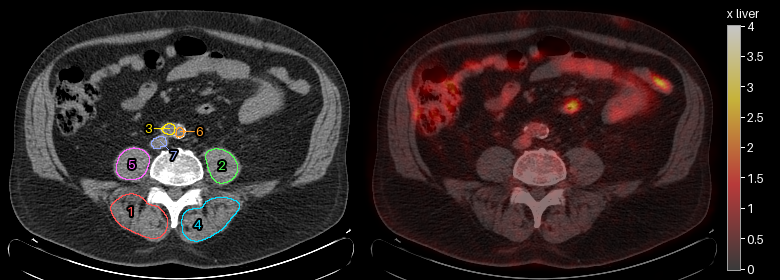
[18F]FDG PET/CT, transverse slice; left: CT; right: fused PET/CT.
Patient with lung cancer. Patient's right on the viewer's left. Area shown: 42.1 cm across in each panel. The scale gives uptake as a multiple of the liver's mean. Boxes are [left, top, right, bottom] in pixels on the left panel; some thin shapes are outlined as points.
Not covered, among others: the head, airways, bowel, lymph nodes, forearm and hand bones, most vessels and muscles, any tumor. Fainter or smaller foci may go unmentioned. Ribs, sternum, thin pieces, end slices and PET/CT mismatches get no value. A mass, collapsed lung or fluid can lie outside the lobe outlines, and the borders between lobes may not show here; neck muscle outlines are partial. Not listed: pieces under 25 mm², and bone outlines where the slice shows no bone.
The slice passes through the abdomen.
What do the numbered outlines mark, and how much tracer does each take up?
1: right paraspinal muscles, about 0.3 x liver
2: left psoas muscle, about 0.3 x liver
3: right common iliac artery
4: left paraspinal muscles, about 0.3 x liver
5: right psoas muscle, about 0.2 x liver
6: left common iliac artery
7: IVC
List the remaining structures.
Vertebrae (parts of two levels): [150, 149, 202, 185] and [148, 191, 152, 201] and [193, 191, 200, 200] and outline 159,192 165,194 172,202 177,202 189,193 194,195 195,202 185,205 179,211 174,227 171,225 168,208 161,202 152,201; about 0.5 x liver
Further areas of uptake in the abdomen or pelvis: [291, 77, 301, 87] and [205, 101, 214, 109]; brightest of these: up to 2.9 x liver.